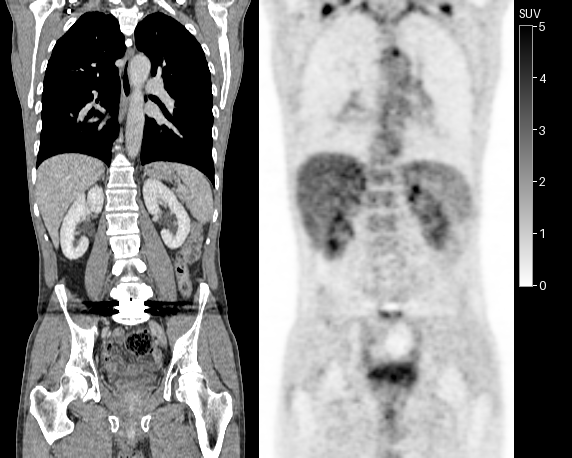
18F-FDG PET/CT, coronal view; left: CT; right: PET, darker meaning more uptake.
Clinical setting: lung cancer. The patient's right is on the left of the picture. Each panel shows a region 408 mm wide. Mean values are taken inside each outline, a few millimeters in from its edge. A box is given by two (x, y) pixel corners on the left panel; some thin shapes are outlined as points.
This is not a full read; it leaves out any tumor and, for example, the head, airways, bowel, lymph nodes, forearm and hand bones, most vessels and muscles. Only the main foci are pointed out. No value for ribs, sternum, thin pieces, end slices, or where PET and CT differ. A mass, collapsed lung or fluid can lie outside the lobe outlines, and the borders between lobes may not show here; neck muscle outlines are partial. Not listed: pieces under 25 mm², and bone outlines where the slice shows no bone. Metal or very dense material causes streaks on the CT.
The plane lies in the middle of the trunk.
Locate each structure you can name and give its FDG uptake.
[{"structure": "right adrenal gland", "location": "(100, 171)-(104, 179)"}, {"structure": "urinary bladder", "location": "(108, 366)-(155, 386)", "uptake": "peak above SUV 5, the top of the scale"}, {"structure": "left kidney", "location": "(142, 178)-(189, 247)", "uptake": "SUVmean 3.0"}, {"structure": "right kidney", "location": "(59, 184)-(103, 258)", "uptake": "SUVmean 2.9"}, {"structure": "liver", "location": "(36, 154)-(103, 247)", "uptake": "SUVmean 3.0"}, {"structure": "left lower lobe", "location": "(141, 99)-(213, 183)", "uptake": "SUVmean 0.7"}, {"structure": "right lower lobe", "location": "(36, 75)-(119, 166)", "uptake": "SUVmean 0.7"}, {"structure": "left upper lobe", "location": "(135, 13)-(211, 104)", "uptake": "SUVmean 0.6"}, {"structure": "right upper lobe", "location": "(43, 11)-(124, 91)", "uptake": "SUVmean 0.6"}, {"structure": "spleen", "location": "(169, 163)-(212, 222)", "uptake": "SUVmean 2.0"}, {"structure": "stomach", "location": "(144, 161)-(175, 179)", "uptake": "SUVmean 2.7"}, {"structure": "aorta", "location": "(125, 56)-(150, 157)", "uptake": "SUVmean 2.2"}, {"structure": "left iliac vein", "location": "(150, 321)-(165, 346)", "uptake": "SUVmean 1.7"}, {"structure": "portal and splenic vein", "location": "(179, 186)-(182, 189)"}, {"structure": "pulmonary artery", "location": "(147, 83)-(171, 106)", "uptake": "SUVmean 2.1"}, {"structure": "left gluteus medius", "location": "(202, 297)-(234, 386)", "uptake": "SUVmean 1.0"}, {"structure": "right gluteus medius", "location": "(29, 295)-(61, 388)", "uptake": "SUVmean 0.9"}, {"structure": "left gluteus minimus", "location": "outline (201, 327) (203, 327) (206, 334) (208, 361) (220, 383) (220, 388) (218, 389) (214, 388) (199, 363) (197, 338)", "uptake": "SUVmean 1.1"}, {"structure": "right gluteus minimus", "location": "outline (62, 327) (67, 328) (70, 338) (69, 356) (60, 373) (44, 386) (40, 386) (41, 381) (52, 369) (59, 356)", "uptake": "SUVmean 1.0"}, {"structure": "left psoas", "location": "(139, 203)-(174, 311)", "uptake": "SUVmean 0.9"}, {"structure": "left iliopsoas", "location": "(171, 300)-(196, 339)", "uptake": "SUVmean 1.0"}, {"structure": "right psoas", "location": "(86, 216)-(107, 318)", "uptake": "SUVmean 0.8"}, {"structure": "right iliopsoas", "location": "(70, 295)-(88, 326)", "uptake": "SUVmean 0.8"}, {"structure": "left ilium and acetabulum", "location": "outline (200, 283) (208, 285) (208, 296) (201, 312) (195, 349) (195, 359) (200, 368) (200, 374) (199, 376) (186, 374) (178, 380) (174, 378) (170, 383) (170, 395) (168, 399) (164, 399) (165, 381) (169, 366) (172, 363) (174, 343) (177, 338) (192, 326) (199, 311)", "uptake": "SUVmean 1.0"}, {"structure": "left inferior pubic (ischiopubic) ramus", "location": "(141, 415)-(150, 431)", "uptake": "SUVmean 1.2"}, {"structure": "right ilium and acetabulum", "location": "outline (57, 283) (63, 283) (66, 311) (72, 320) (81, 328) (91, 327) (93, 330) (91, 332) (93, 334) (91, 363) (96, 375) (98, 401) (84, 399) (84, 396) (92, 386) (89, 380) (83, 380) (77, 374) (65, 373) (66, 364) (71, 354) (72, 334) (64, 310) (55, 292)", "uptake": "SUVmean 0.9"}, {"structure": "right inferior pubic (ischiopubic) ramus", "location": "(108, 415)-(118, 431)"}, {"structure": "sacrum", "location": "(113, 310)-(148, 324)", "uptake": "SUVmean 2.0"}, {"structure": "left clavicle", "location": "(177, 0)-(184, 3)"}, {"structure": "right clavicle", "location": "(69, 0)-(75, 3)"}, {"structure": "left femur", "location": "(176, 374)-(231, 457)", "uptake": "SUVmean 0.6"}, {"structure": "right femur", "location": "(30, 372)-(86, 444)", "uptake": "SUVmean 0.6"}, {"structure": "left humerus", "location": "(207, 0)-(233, 7)", "uptake": "SUVmean 0.6"}, {"structure": "left scapula", "location": "outline (208, 6) (226, 8) (225, 37) (228, 47) (230, 74) (222, 108) (220, 101) (223, 68) (218, 40) (220, 28) (213, 20)", "uptake": "SUVmean 1.0"}, {"structure": "right scapula", "location": "outline (34, 0) (64, 1) (62, 7) (54, 7) (48, 13) (39, 30) (34, 56) (32, 104) (28, 106) (35, 38) (35, 21) (30, 4)", "uptake": "SUVmean 0.9"}, {"structure": "vertebrae (parts of 10 levels)", "location": "(108, 0)-(119, 3) and (137, 0)-(146, 5) and (119, 6)-(137, 12) and (119, 13)-(136, 29) and (120, 30)-(132, 35) and (125, 39)-(130, 44) and (111, 154)-(129, 164) and (106, 167)-(135, 187) and (106, 190)-(137, 209) and (106, 214)-(138, 234) and (109, 235)-(138, 256) and (129, 259)-(145, 271) and (113, 261)-(126, 273) and (120, 276)-(130, 281) and (111, 283)-(152, 303)", "uptake": "SUVmean 2.0"}, {"structure": "right ribs", "location": "(111, 9)-(116, 16) and (64, 19)-(75, 29) and (48, 41)-(55, 52) and (41, 60)-(46, 72) and (37, 83)-(42, 93) and (35, 101)-(41, 113) and (36, 120)-(41, 132) and (34, 141)-(38, 155) and (32, 167)-(35, 183) and (34, 203)-(37, 215)"}, {"structure": "left ribs", "location": "(155, 0)-(173, 12) and (139, 13)-(141, 16) and (186, 24)-(195, 33) and (202, 45)-(208, 53) and (209, 62)-(214, 74) and (211, 84)-(215, 95) and (212, 107)-(218, 117) and (212, 126)-(215, 138) and (212, 148)-(215, 160) and (215, 175)-(218, 189) and (213, 210)-(215, 220) and (207, 238)-(208, 243)"}]
On PET there is increased uptake at (113, 368)-(129, 376) and (131, 368)-(150, 382), in or next to the urinary bladder (brightest of these: peak above SUV 5, the top of the scale). On PET there is increased uptake at (150, 197)-(153, 200) and (153, 186)-(159, 192), in or next to the left kidney (brightest of these: peak above SUV 5, the top of the scale). On PET there is increased uptake at (70, 240)-(76, 249) and (76, 214)-(82, 220), in or next to the right kidney (brightest of these: peak SUV 4.8 in this picture).
A focus of increased uptake lies in the lower neck or upper chest, right of the midline, next to the right scapula, at (63, 4)-(72, 14); peak above SUV 5, the top of the scale. There is a focus of increased uptake in the lower neck, left of the midline (peak above SUV 5, the top of the scale), at (182, 6)-(190, 12). A focus of increased uptake lies in the chest, left of the midline, next to the aorta, at (133, 51)-(138, 53); peak SUV 4.8 in this picture. A focus of increased uptake lies in the lower neck, right of the midline, at (85, 0)-(89, 1); peak SUV 4.4 in this picture. Focal uptake in the lower neck, left of the midline, at (150, 6)-(152, 10): peak SUV 4.1 in this picture.